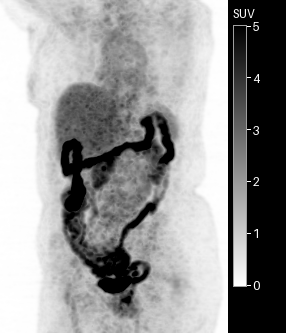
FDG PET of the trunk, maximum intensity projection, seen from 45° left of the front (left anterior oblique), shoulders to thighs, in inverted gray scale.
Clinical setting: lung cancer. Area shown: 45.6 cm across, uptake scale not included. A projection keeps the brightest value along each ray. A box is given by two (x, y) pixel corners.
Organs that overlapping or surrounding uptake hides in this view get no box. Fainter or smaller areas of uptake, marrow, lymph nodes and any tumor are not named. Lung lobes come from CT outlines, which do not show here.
Liver, (51, 83)-(137, 176), around SUV 3.1 as projected. Left kidney, (136, 137)-(170, 189), SUV up to 4.8 here. The right kidney is at (85, 147)-(121, 197), peak above the display maximum of SUV 5. The bladder is at (90, 260)-(139, 296), peak above the display maximum of SUV 5.
Further increased uptake at (131, 266)-(150, 287) and (119, 289)-(134, 306) (brightest of these: peak above the display maximum of SUV 5) lies outside the named organs, though on this projection it may overlap them. There is also increased uptake at (59, 123)-(155, 268) and (155, 113)-(175, 165) on this projection (brightest of these: peak above the display maximum of SUV 5).